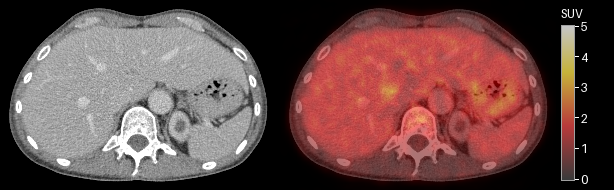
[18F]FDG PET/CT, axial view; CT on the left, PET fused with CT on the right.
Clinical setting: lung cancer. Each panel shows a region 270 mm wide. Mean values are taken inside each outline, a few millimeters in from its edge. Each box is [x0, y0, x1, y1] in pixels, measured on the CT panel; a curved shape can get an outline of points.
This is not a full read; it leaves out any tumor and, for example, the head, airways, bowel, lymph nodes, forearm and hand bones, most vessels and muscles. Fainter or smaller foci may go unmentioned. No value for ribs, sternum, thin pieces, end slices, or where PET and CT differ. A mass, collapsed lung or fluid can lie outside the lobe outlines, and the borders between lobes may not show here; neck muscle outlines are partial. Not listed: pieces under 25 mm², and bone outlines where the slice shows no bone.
The slice passes through the abdomen.
| Structure | Location | Uptake |
|---|---|---|
| left kidney | [169, 112, 188, 140] | - |
| liver | [23, 26, 242, 156] | mean SUV 1.7 |
| spleen | [188, 108, 250, 159] | mean SUV 1.6 |
| stomach with its contents | [186, 77, 241, 119] | mean SUV 2.1 |
| aorta | [148, 91, 171, 113] | mean SUV 1.4 |
| IVC | [108, 91, 130, 113] | mean SUV 1.5 |
| left paraspinal muscles | [140, 157, 194, 177] | mean SUV 0.6 |
| right paraspinal muscles | [83, 154, 131, 174] | mean SUV 0.7 |
| vertebra | [115, 108, 159, 164] | mean SUV 1.9 |
| right ribs | [38, 46, 50, 59] and [24, 73, 31, 81] and [17, 101, 20, 112] and [28, 136, 37, 147] and [105, 137, 117, 149] and [57, 158, 69, 165] | - |
| left ribs | [234, 48, 246, 59] and [249, 75, 255, 85] and [255, 103, 259, 114] and [236, 141, 245, 152] and [162, 145, 174, 153] and [203, 162, 214, 168] | - |